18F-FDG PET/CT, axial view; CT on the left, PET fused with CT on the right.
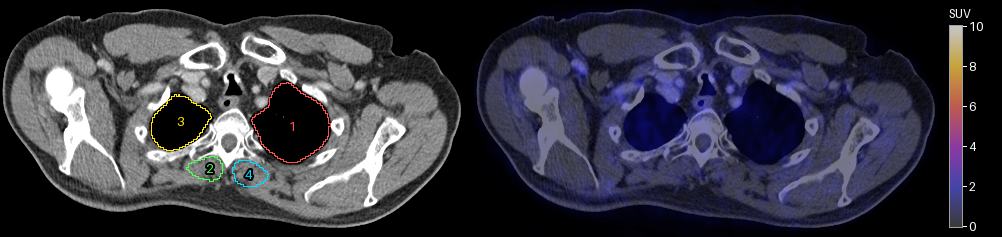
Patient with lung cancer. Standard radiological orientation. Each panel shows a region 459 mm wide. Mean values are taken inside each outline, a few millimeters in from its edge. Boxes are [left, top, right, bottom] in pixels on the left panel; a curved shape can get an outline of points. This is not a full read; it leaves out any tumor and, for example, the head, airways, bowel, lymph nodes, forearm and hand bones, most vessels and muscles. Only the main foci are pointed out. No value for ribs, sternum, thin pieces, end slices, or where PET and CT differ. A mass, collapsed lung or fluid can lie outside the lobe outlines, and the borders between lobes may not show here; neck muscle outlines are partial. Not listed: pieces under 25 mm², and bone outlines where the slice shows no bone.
The slice passes through the thoracic inlet.
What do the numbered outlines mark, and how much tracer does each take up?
1: left upper lobe, SUVmean 0.7
2: right deep back muscles, SUVmean 0.8
3: right upper lobe, SUVmean 1.1
4: left deep back muscles, SUVmean 0.7
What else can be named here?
Left clavicle: [242, 37, 285, 63]; SUVmean 0.6
Right clavicle: [181, 42, 224, 67]; SUVmean 0.8
Right humerus: [46, 67, 74, 105]; SUVmean 0.6
Left scapula: outline 387,119 400,124 404,131 382,153 381,166 371,186 374,203 364,205 368,176 362,172 349,176 343,184 339,180 336,183 331,181 310,191 327,178 349,172 360,163; SUVmean 0.5
Right scapula: outline 75,87 83,91 83,108 90,135 107,156 102,159 99,150 82,143 74,152 67,174 60,167 66,157 64,133 68,119 54,105; SUVmean 0.5
Vertebrae (parts of two levels): [214, 110, 248, 132] and outline 221,131 220,146 226,153 237,147 237,133 242,136 245,147 263,161 238,156 226,166 216,153 191,158 195,150 213,142; SUVmean 0.9
Right ribs: [149, 88, 168, 110] and [196, 126, 214, 143] and [135, 127, 146, 141] and [147, 145, 190, 159]
Left ribs: [280, 62, 294, 81] and [303, 85, 325, 102] and [331, 119, 342, 135] and [246, 131, 258, 146] and [312, 150, 334, 166]